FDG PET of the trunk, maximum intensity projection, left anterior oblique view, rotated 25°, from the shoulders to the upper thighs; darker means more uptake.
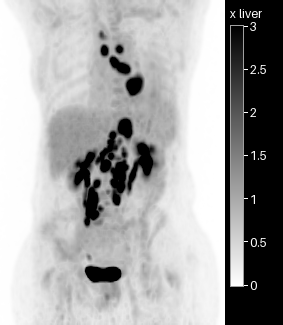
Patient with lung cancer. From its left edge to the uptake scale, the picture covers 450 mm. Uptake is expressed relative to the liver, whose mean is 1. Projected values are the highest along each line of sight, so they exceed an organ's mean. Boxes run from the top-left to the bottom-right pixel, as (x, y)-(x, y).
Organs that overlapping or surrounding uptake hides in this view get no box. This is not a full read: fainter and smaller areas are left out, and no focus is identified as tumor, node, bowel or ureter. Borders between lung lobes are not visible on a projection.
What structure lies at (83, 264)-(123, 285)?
Bladder, peak above the display maximum of 3 x liver.
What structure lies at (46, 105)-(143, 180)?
Liver, around 1.1 on the scale as projected.
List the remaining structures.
Right kidney: (63, 147)-(102, 195); peak above the display maximum of 3 x liver
Spleen: (128, 102)-(177, 155); around 1.0 on the scale as projected
Left kidney: (121, 137)-(164, 185); peak above the display maximum of 3 x liver
An area of increased uptake lies in the lower chest or upper abdomen, left of the midline, covering (106, 120)-(129, 154); peak above the display maximum of 3 x liver. A focus of increased uptake lies in the chest, left of the midline, at (124, 72)-(144, 97); peak above the display maximum of 3 x liver. Focal uptake in the chest, near the midline, at (108, 54)-(132, 75): peak above the display maximum of 3 x liver. A focus of increased uptake lies in the chest, near the midline, at (98, 44)-(110, 58); peak above the display maximum of 3 x liver. A focus of increased uptake lies in the chest, left of the midline, at (113, 42)-(125, 55); peak above the display maximum of 3 x liver. A focus of increased uptake lies in the chest, near the midline, at (97, 29)-(107, 40); up to 2.4 x liver.
Further areas of uptake project over the abdomen or pelvis at (94, 147)-(133, 205) and (82, 176)-(101, 228); highest among them: peak above the display maximum of 3 x liver.